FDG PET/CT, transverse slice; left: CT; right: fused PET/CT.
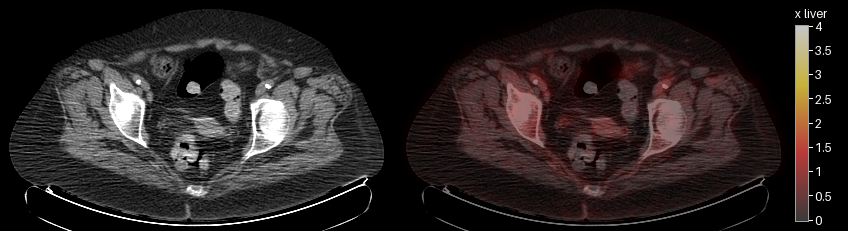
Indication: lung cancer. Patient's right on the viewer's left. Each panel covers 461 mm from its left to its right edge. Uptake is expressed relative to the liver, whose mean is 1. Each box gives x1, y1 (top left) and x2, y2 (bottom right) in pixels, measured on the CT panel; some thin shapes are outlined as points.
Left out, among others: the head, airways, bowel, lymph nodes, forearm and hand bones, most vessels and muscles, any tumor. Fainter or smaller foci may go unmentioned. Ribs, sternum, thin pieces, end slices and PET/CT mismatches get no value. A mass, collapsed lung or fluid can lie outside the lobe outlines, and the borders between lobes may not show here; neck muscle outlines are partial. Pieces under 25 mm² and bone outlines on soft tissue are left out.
The slice passes through the pelvis.
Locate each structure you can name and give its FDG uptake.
Left external iliac or femoral artery at x1=265 y1=80 x2=273 y2=88. Right external iliac or femoral artery: x1=133 y1=75 x2=140 y2=83. The left external iliac or femoral vein is at x1=255 y1=83 x2=265 y2=95. Right external iliac or femoral vein at x1=140 y1=80 x2=149 y2=90. The left gluteus maximus is at outline 329,140 336,143 338,151 324,165 258,186 227,193 219,191 219,186 226,178 249,166 271,163 307,152, mean uptake 0.2 times the liver's. Right gluteus maximus, outline 68,128 92,142 156,167 168,178 170,188 137,182 77,157 63,142, mean uptake 0.2 times the liver's. Left gluteus medius x1=298 y1=102 x2=330 y2=148: mean uptake 0.2 times the liver's. Right gluteus medius, x1=64 y1=85 x2=100 y2=139, mean uptake 0.3 times the liver's. The left gluteus minimus is at outline 306,95 311,100 308,117 297,137 291,140 301,112 302,99. The right gluteus minimus is at outline 93,84 99,88 100,100 115,125 116,132 104,124 90,104 88,93, mean uptake 0.3 times the liver's. The left iliopsoas is at x1=271 y1=81 x2=296 y2=99, mean uptake 0.3 times the liver's. Right iliopsoas x1=104 y1=69 x2=137 y2=93: mean uptake 0.5 times the liver's. The left ilium and acetabulum are at x1=244 y1=99 x2=283 y2=159, mean uptake 0.4 times the liver's. Right ilium and acetabulum, x1=109 y1=84 x2=145 y2=146, mean uptake 0.6 times the liver's. The coccyx or lowest sacrum is at x1=186 y1=186 x2=204 y2=195. The left femur is at x1=260 y1=106 x2=290 y2=137, mean uptake 0.4 times the liver's.